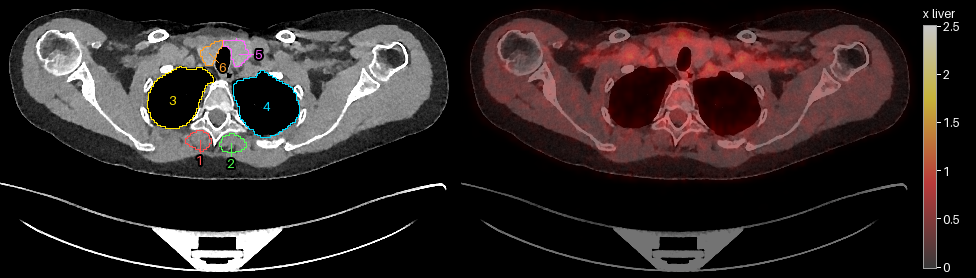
[18F]FDG PET/CT, transverse slice; left: CT; right: fused PET/CT.
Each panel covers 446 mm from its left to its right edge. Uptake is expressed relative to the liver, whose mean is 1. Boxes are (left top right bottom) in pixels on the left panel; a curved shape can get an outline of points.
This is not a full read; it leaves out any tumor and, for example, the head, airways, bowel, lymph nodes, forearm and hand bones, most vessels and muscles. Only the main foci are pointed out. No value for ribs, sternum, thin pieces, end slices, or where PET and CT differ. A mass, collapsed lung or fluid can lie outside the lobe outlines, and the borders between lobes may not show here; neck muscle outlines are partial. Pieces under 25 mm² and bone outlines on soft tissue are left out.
The slice passes through the thoracic inlet.
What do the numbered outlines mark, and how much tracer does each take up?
1: right deep back muscles, mean uptake 0.3 times the liver's
2: left deep back muscles, mean uptake 0.4 times the liver's
3: right upper lobe, mean uptake 0.2 times the liver's
4: left upper lobe, mean uptake 0.2 times the liver's
5: left thyroid lobe, mean uptake 0.7 times the liver's
6: right thyroid lobe, mean uptake 0.7 times the liver's
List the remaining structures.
Left clavicle: (276 30 295 42)
Right clavicle: (148 29 170 42)
Left humerus: (369 41 408 80); mean uptake 0.1 times the liver's
Right humerus: (36 29 81 76); mean uptake 0.1 times the liver's
Left scapula: outline 363,69 379,81 378,88 364,99 351,103 335,128 321,139 288,151 286,143 305,143 334,125; mean uptake 0.4 times the liver's
Right scapula: outline 81,61 86,63 95,84 96,102 101,111 119,129 139,143 150,144 152,149 142,151 137,148 85,99 78,80 68,82 68,75; mean uptake 0.4 times the liver's
Vertebrae (parts of two levels): (203 84 233 109) and outline 208,110 207,120 216,129 225,122 225,112 229,112 230,119 242,129 226,132 213,146 207,132 193,128 193,124 201,120; mean uptake 0.6 times the liver's
Right ribs: (161 65 172 72) and (144 78 152 90) and (141 107 151 124) and (193 110 201 119)
Left ribs: (270 71 281 78) and (293 85 303 97) and (298 108 306 124) and (233 112 241 122) and (256 139 283 147)